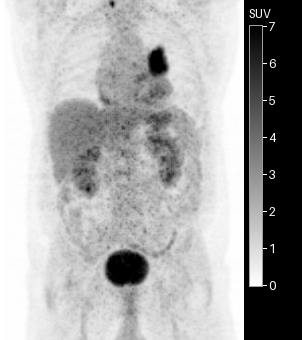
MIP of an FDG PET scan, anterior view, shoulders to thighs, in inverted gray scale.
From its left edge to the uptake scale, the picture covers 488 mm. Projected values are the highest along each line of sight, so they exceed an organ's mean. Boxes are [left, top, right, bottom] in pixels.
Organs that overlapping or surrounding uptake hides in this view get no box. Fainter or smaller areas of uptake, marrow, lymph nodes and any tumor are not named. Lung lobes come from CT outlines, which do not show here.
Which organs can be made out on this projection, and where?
The heart is at [97, 62, 175, 111], peak SUV 5.0 in this picture. Liver [45, 97, 164, 190]: projected value about SUV 3.2. Left kidney, [143, 128, 185, 190], peak SUV 5.9 in this picture. The right kidney is at [67, 137, 107, 201], peak SUV 6.9 in this picture. Urinary bladder [103, 249, 149, 289]: peak above SUV 7, the top of the scale.
An area of increased uptake lies in the chest, left of the midline, covering [146, 45, 168, 78]; peak above SUV 7, the top of the scale. Focal uptake over the right thyroid lobe, at [108, 0, 115, 7]: peak above SUV 7, the top of the scale.